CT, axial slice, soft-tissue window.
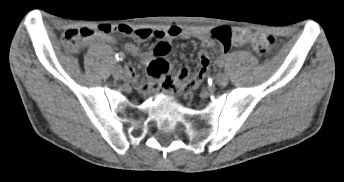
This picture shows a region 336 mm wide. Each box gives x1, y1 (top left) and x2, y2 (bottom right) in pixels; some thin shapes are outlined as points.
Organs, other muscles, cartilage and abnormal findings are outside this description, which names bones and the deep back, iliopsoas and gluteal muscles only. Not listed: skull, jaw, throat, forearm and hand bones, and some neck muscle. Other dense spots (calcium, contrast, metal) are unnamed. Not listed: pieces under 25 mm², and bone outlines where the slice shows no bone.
Pelvic level.
Anatomy:
Left ilium: outline 309,21 316,22 319,32 297,72 263,95 228,141 217,149 210,149 227,96 237,88 256,87 268,81 300,40
Right ilium: outline 33,10 42,16 49,43 63,69 84,87 103,88 111,115 120,125 128,144 122,154 103,137 75,91 41,63 24,23 27,14
Sacrum: x1=107 y1=91 x2=223 y2=157
Left deep back muscles: x1=172 y1=150 x2=197 y2=166
Right deep back muscles: x1=132 y1=145 x2=160 y2=166
Left gluteus maximus: outline 301,115 308,116 308,121 293,134 249,147 226,160 218,160 218,155 227,145 249,131
Right gluteus maximus: outline 47,113 99,136 111,151 111,157 95,154 58,134 47,121
Left gluteus medius: outline 321,54 325,54 331,67 328,81 316,100 288,114 244,126 261,105 300,84 317,66
Right gluteus medius: outline 18,58 25,59 47,81 68,94 85,111 89,124 44,109 16,72
Left gluteus minimus: outline 314,47 317,60 313,70 296,86 267,98 270,91 294,77 306,63
Right gluteus minimus: outline 26,41 35,58 59,83 46,77 32,66 26,55
Left iliopsoas: x1=223 y1=36 x2=299 y2=86
Right iliopsoas: x1=53 y1=42 x2=114 y2=86